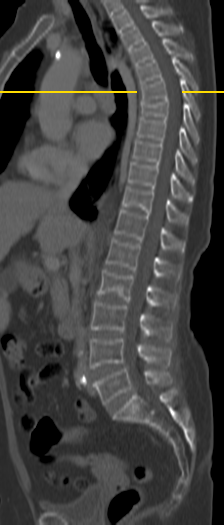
The yellow line on this side view shows where the following axial slice lies.
The slice is at T6.
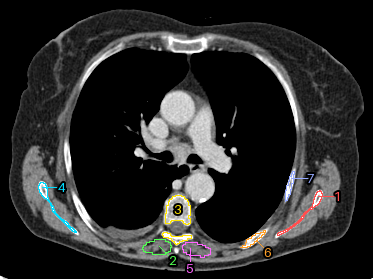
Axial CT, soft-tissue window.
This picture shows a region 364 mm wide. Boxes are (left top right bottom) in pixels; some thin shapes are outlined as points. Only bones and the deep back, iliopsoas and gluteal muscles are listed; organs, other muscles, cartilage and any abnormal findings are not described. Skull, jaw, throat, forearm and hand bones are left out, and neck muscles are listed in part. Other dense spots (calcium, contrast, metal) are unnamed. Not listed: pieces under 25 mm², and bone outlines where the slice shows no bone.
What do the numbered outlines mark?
1: left scapula
2: right deep back muscles
3: T6 vertebra
4: right scapula
5: left deep back muscles
6: left 6th rib
7: left 5th rib
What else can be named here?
Left 4th rib: outline 257,54 278,71 278,74 287,85 296,110 298,129 295,126 294,115 292,114 291,104 285,88 274,71
Right 4th rib: (80 48 117 89)
Right 5th rib: (65 142 70 174)
Right 6th rib: (74 195 94 231)
Sternum: (169 37 206 52)